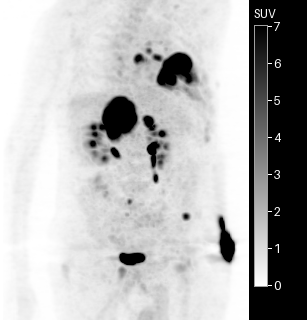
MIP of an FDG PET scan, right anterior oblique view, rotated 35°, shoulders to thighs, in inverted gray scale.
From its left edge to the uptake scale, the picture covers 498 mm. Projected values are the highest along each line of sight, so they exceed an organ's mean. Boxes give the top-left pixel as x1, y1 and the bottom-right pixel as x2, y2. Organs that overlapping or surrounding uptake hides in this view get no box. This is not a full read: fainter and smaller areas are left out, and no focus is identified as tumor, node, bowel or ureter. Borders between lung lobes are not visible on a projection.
Visible uptake, head to foot:
Right kidney: x1=77 y1=112 x2=125 y2=170; peak above SUV 7, the top of the scale
Left kidney: x1=139 y1=116 x2=175 y2=173; peak above SUV 7, the top of the scale
Urinary bladder: x1=116 y1=244 x2=158 y2=270; peak above SUV 7, the top of the scale
An area of increased uptake lies at the level of the pelvis, 26 cm left of the midline, covering x1=217 y1=215 x2=234 y2=263; peak above SUV 7, the top of the scale. An area of increased uptake lies in the chest, left of the midline, covering x1=155 y1=51 x2=200 y2=90; peak above SUV 7, the top of the scale. There is a focus of increased uptake in the chest, near the midline (peak above SUV 7, the top of the scale), at x1=132 y1=52 x2=148 y2=66. Focal uptake in the chest, left of the midline, at x1=144 y1=47 x2=151 y2=55: peak SUV 5.5 in this picture.
Further increased uptake at x1=152 y1=172 x2=159 y2=183 and x1=182 y1=212 x2=190 y2=219 (highest among them: peak above SUV 7, the top of the scale) lies outside the named organs, though on this projection it may overlap them. There is also increased uptake at x1=101 y1=95 x2=137 y2=140 on this projection (peak above SUV 7, the top of the scale).